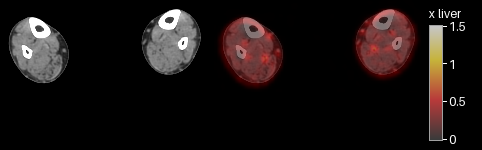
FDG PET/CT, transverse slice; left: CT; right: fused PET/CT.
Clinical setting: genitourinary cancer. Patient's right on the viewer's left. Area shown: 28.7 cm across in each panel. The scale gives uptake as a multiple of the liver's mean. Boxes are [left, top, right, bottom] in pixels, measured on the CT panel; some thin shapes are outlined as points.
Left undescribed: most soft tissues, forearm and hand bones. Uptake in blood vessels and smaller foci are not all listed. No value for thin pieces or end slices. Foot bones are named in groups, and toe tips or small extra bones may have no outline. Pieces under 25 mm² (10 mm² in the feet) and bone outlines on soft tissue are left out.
The slice passes through the lower legs.
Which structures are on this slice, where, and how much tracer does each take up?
Left fibula: [178, 37, 187, 49]. Right fibula: [22, 45, 31, 58]. Left tibia, [159, 9, 179, 29], about 0.1 x liver. The right tibia is at [29, 17, 49, 38], about 0.1 x liver.